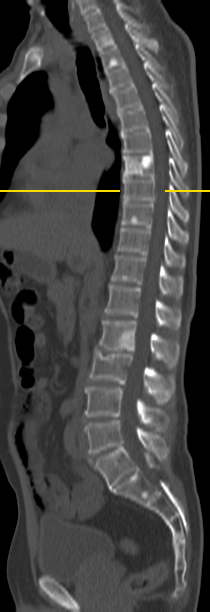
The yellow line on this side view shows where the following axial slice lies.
The slice is at T9.
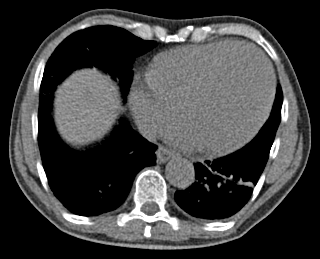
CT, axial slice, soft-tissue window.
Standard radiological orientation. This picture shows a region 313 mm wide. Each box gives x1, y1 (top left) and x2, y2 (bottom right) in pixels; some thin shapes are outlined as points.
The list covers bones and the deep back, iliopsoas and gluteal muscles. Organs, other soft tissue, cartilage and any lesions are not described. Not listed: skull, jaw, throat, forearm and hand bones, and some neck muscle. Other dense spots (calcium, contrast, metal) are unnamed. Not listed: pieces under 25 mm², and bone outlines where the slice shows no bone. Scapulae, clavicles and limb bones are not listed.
Part of T8 at x1=144 y1=226 x2=149 y2=235. T9: x1=118 y1=170 x2=180 y2=229. Left rib 5 at x1=258 y1=36 x2=277 y2=60. Left rib 6 at x1=281 y1=101 x2=286 y2=121. The left rib 7 is at x1=269 y1=141 x2=279 y2=158. The left rib 8 is at x1=252 y1=176 x2=263 y2=200. Left rib 9: x1=204 y1=222 x2=232 y2=229. Right rib 6: x1=35 y1=64 x2=43 y2=91. Right rib 7: x1=32 y1=115 x2=37 y2=138. The right rib 8 is at x1=38 y1=164 x2=46 y2=189. Right rib 9 at x1=64 y1=215 x2=92 y2=223. Sternum: x1=163 y1=35 x2=182 y2=41. Left paraspinal muscles at x1=153 y1=224 x2=197 y2=238. Right paraspinal muscles at x1=104 y1=221 x2=143 y2=237.